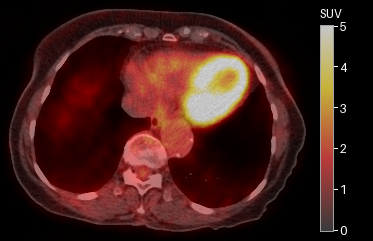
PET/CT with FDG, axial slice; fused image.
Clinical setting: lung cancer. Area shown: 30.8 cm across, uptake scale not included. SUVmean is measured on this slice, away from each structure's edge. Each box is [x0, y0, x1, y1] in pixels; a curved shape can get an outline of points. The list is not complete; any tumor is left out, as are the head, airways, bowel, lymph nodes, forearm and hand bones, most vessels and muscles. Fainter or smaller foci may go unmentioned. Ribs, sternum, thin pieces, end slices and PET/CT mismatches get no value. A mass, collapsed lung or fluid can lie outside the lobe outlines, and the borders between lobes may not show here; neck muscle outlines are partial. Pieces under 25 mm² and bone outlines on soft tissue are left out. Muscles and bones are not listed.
Chest.
| Structure | Location | Uptake |
|---|---|---|
| lower lobe of the left lung | [169, 105, 271, 207] | mean SUV 0.4 |
| lower lobe of the right lung | [35, 74, 150, 191] | mean SUV 0.6 |
| middle lobe of the right lung | [54, 37, 131, 84] | mean SUV 0.6 |
| upper lobe of the left lung | [244, 85, 268, 107] | - |
| heart muscle | outline 220,55 234,55 243,61 247,68 247,85 228,116 214,124 197,124 181,110 180,92 203,66 | mean SUV 4.3 |
| right atrium | [126, 66, 163, 107] | mean SUV 1.8 |
| left ventricle | [194, 61, 240, 111] | mean SUV 4.1 |
| right ventricle | [146, 51, 220, 97] | mean SUV 2.1 |
| aorta | [161, 118, 193, 157] | mean SUV 2.0 |
| IVC | [121, 94, 151, 117] | mean SUV 1.2 |